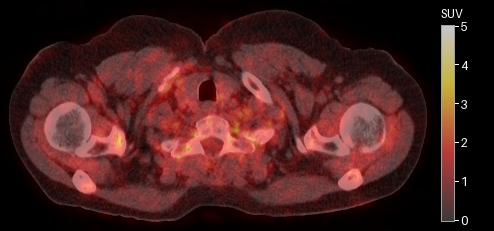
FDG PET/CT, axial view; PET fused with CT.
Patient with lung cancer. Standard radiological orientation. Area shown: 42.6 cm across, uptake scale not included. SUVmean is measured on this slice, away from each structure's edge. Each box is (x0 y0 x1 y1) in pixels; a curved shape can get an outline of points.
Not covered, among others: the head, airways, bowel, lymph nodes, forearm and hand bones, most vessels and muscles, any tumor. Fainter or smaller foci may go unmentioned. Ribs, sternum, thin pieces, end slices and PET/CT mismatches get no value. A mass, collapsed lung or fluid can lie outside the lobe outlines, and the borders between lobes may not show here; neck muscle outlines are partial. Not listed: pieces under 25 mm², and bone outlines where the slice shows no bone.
Lower neck and top of the chest.
Anatomy and uptake:
- Left thyroid lobe: (215 77 232 105); SUVmean 1.4
- Right thyroid lobe: (181 75 204 110); SUVmean 1.2
- Left deep back muscles: (220 155 247 181); SUVmean 1.1
- Right deep back muscles: (178 156 207 180); SUVmean 1.2
- Left clavicle: outline 243,72 251,74 261,83 269,93 276,110 244,84 241,79 and (296 139 310 153); SUVmean 1.3
- Right clavicle: (157 68 178 91)
- Left humerus: (338 103 385 153); SUVmean 0.7
- Right humerus: (44 101 92 154); SUVmean 0.6
- Left scapula: (304 126 353 155) and (339 168 362 189); SUVmean 1.4
- Right scapula: (73 126 126 156) and (72 170 95 192); SUVmean 1.6
- Vertebrae (parts of two levels): (195 115 228 135) and (215 130 254 154) and (171 133 207 157); SUVmean 1.9
- Right rib: (162 140 177 150)
- Left rib: (243 129 273 143)